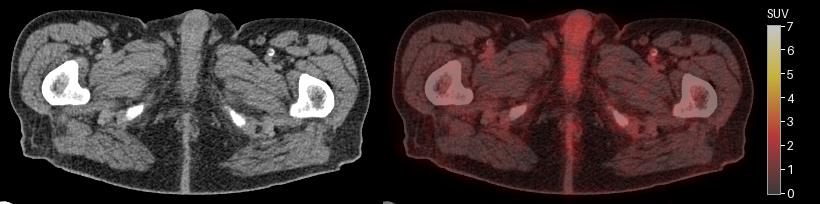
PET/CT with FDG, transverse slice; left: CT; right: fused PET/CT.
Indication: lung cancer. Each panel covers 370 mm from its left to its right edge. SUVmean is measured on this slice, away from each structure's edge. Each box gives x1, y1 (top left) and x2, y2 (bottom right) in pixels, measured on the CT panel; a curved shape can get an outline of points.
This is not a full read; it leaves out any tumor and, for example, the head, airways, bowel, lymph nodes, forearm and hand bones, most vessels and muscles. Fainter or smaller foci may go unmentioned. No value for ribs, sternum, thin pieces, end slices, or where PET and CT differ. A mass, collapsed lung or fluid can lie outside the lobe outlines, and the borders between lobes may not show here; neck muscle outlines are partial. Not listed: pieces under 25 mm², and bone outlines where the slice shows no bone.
Pelvis.
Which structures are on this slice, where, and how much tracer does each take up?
Left gluteus maximus x1=228 y1=128 x2=325 y2=174: SUVmean about 0.7. Right gluteus maximus, x1=54 y1=119 x2=150 y2=169, SUVmean about 0.6. The left iliopsoas is at x1=290 y1=73 x2=293 y2=80. Left ischium: x1=229 y1=108 x2=244 y2=126. Right ischium at x1=126 y1=105 x2=142 y2=118. Left femur, x1=290 y1=74 x2=333 y2=117, SUVmean about 1.0. Right femur x1=42 y1=60 x2=88 y2=104: SUVmean about 1.0.